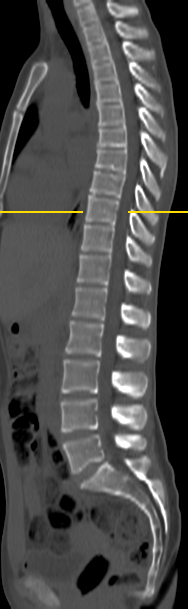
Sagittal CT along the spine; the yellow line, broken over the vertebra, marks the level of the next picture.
The slice is at T10.
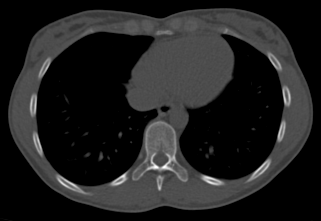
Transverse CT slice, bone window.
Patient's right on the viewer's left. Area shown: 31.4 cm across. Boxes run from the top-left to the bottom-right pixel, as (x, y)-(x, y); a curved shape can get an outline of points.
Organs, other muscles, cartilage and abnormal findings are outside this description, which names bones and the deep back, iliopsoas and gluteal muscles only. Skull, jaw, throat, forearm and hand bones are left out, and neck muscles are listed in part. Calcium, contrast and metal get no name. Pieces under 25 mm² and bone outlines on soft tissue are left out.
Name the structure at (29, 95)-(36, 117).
Right 7th rib.
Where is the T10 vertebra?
At (132, 121)-(187, 180).
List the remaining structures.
Left 5th rib: (223, 29)-(237, 36)
Right deep back muscles: (112, 175)-(156, 200)
Part of T9: (156, 175)-(164, 190)
Left 9th rib: (245, 160)-(270, 182)
Left 7th rib: (283, 87)-(290, 106)
Left deep back muscles: (163, 177)-(215, 200)
Right 9th rib: (57, 175)-(91, 194)
Left 10th rib: (200, 175)-(222, 185)
Right 6th rib: (39, 58)-(50, 77)
Left 8th rib: (277, 121)-(284, 142)
Right 10th rib: (111, 172)-(127, 185)
Right 8th rib: (32, 132)-(42, 156)
Left 6th rib: (268, 54)-(281, 71)